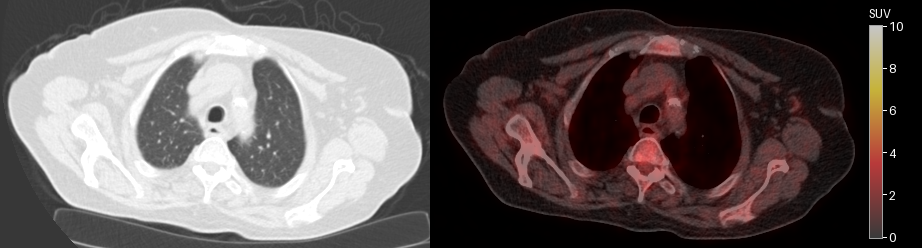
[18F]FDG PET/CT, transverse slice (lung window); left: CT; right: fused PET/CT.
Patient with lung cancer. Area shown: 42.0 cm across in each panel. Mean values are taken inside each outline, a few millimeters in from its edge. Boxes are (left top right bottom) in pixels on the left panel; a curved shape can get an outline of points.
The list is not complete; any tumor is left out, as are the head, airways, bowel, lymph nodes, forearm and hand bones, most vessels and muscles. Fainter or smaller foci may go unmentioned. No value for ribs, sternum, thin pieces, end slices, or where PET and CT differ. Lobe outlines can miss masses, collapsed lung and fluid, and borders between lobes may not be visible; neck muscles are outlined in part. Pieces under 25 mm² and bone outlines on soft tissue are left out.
The slice passes through the chest.
| Structure | Location | Uptake |
|---|---|---|
| upper lobe of the left lung | (228 59 305 187) | mean SUV 0.5 |
| upper lobe of the right lung | (137 56 203 168) | mean SUV 0.5 |
| left paraspinal muscles | (214 185 245 207) | mean SUV 1.0 |
| right paraspinal muscles | (172 177 202 199) | mean SUV 0.7 |
| left scapula | outline 341,159 350,160 354,168 336,176 316,205 318,217 310,221 289,221 286,212 310,202 321,193 331,181 334,163 | mean SUV 1.9 |
| right scapula | outline 83,114 91,117 111,155 126,173 108,157 100,155 93,165 97,186 85,182 81,158 87,144 72,131 73,122 | mean SUV 1.5 |
| sternum | (208 35 249 55) | - |
| vertebrae (parts of two levels) | (195 137 230 164) and (194 166 203 172) and outline 194,169 208,176 216,174 217,176 227,177 211,188 207,201 204,201 206,189 and (217 169 228 178) and (228 180 240 193) | mean SUV 2.8 |
| right ribs | outline 172,54 175,58 154,80 140,105 136,121 132,125 132,106 140,98 152,77 and (137 160 157 176) | - |
| left ribs | (281 65 303 113) and (228 160 250 190) and (275 174 303 196) | - |